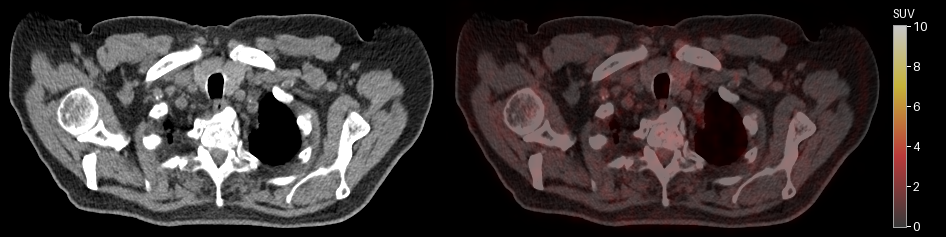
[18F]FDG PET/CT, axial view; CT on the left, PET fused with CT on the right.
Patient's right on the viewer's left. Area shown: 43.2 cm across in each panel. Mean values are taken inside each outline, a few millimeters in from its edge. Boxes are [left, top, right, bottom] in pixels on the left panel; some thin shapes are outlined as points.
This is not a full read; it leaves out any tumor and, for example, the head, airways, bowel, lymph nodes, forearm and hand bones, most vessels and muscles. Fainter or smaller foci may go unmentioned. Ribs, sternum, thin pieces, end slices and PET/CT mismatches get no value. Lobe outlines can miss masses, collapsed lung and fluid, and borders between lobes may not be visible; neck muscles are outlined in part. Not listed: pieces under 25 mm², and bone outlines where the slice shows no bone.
The slice passes through the thoracic inlet.
Left upper lobe [250, 95, 298, 162]: SUVmean 0.4. Left thyroid lobe, [218, 60, 244, 95], SUVmean 1.1. Right thyroid lobe [194, 60, 217, 90]: SUVmean 0.6. Left deep back muscles, [225, 173, 258, 200], SUVmean 0.6. Right deep back muscles [179, 170, 213, 199]: SUVmean 0.6. The left clavicle is at [232, 46, 275, 71], SUVmean 0.6. Right clavicle, outline 195,46 200,51 197,59 179,64 147,81 148,71 161,59, SUVmean 0.4. Right humerus, [57, 88, 99, 136], SUVmean 0.6. Left scapula outline 352,112 361,116 369,128 351,146 351,158 344,172 348,194 337,198 340,176 332,170 299,184 288,203 286,196 298,182 319,167 327,168 333,163 343,124: SUVmean 0.7. The right scapula is at outline 100,118 108,131 121,132 128,140 118,151 111,147 99,151 95,164 96,188 92,189 87,184 82,162 94,147 76,137 92,128, SUVmean 0.7. The vertebrae (parts of three levels) are at [202, 109, 234, 125] and [202, 122, 236, 148] and outline 200,149 207,151 217,169 225,164 229,151 251,166 250,171 231,171 220,181 220,203 217,203 217,186 207,170 180,170 182,161 197,157, SUVmean 1.0. The right ribs are at [150, 104, 166, 117] and [188, 123, 201, 138] and [143, 135, 161, 148] and [164, 156, 188, 166]. Left ribs: [273, 87, 292, 102] and [297, 116, 310, 134] and [234, 123, 238, 132] and [238, 142, 258, 166] and [299, 147, 310, 162] and [271, 177, 292, 184].